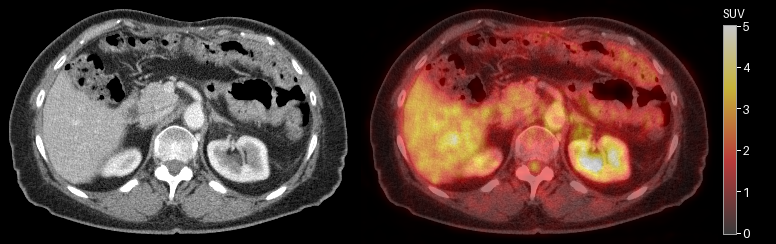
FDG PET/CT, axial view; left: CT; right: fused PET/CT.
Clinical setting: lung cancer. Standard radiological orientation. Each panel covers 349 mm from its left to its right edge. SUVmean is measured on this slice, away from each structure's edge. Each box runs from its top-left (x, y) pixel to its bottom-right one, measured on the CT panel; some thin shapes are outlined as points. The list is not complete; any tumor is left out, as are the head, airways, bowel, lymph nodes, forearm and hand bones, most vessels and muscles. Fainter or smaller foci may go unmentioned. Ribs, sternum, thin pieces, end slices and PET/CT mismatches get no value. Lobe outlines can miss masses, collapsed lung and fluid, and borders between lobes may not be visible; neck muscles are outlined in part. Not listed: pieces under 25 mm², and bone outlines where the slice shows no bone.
Abdominal level.
The left adrenal gland is at (211, 109) to (231, 125). Right adrenal gland at (137, 126) to (148, 129). Left kidney (208, 137) to (268, 182): SUVmean 3.8. The right kidney is at (103, 149) to (140, 176), SUVmean 2.6. Liver, (43, 70) to (128, 183), SUVmean 3.0. The pancreas is at (138, 81) to (177, 108), SUVmean 2.5. Aorta, (185, 106) to (204, 128), SUVmean 2.6. The inferior vena cava is at (138, 109) to (168, 126), SUVmean 2.2. Left deep back muscles, (178, 181) to (247, 217), SUVmean 0.9. Right deep back muscles, (105, 183) to (165, 216), SUVmean 1.0. The vertebrae (parts of two levels) are at (155, 126) to (196, 148) and (155, 166) to (165, 173) and (183, 167) to (190, 174) and outline (165, 169) (172, 177) (176, 177) (181, 171) (184, 171) (190, 177) (190, 179) (181, 179) (176, 184) (171, 199) (169, 197) (171, 186) (167, 180) (158, 177) (160, 172), SUVmean 2.0. Right ribs at (54, 57) to (63, 68) and (37, 90) to (43, 106) and (37, 137) to (47, 160) and (121, 180) to (137, 191) and (69, 187) to (87, 197). The left ribs are at (292, 61) to (301, 73) and (311, 94) to (314, 105) and (306, 135) to (316, 159) and (209, 181) to (224, 191) and (266, 187) to (284, 199).
Increased uptake in or close to the left kidney lies at (219, 156) to (240, 171) and (248, 150) to (256, 165); brightest of these: peak above SUV 5, the top of the scale.